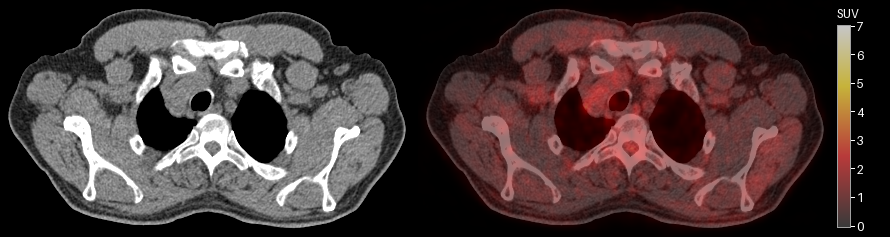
PET/CT with FDG, transverse slice; left: CT; right: fused PET/CT.
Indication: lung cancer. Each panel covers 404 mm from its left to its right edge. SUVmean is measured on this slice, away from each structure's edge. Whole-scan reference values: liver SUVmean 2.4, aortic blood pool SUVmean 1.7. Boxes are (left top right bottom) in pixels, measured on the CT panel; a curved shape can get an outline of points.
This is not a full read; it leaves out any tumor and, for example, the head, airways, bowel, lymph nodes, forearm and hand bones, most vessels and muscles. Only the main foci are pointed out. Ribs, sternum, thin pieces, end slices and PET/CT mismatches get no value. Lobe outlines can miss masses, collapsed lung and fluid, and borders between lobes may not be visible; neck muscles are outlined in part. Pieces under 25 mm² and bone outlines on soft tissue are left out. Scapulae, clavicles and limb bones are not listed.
Level of the thoracic inlet.
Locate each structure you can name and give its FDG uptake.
Structures:
- Left upper lobe: (232 91 285 160); SUVmean about 0.6, well below the liver
- Right upper lobe: (138 89 186 150); SUVmean about 0.7, well below the liver
- Left deep back muscles: (215 163 246 191); SUVmean about 0.9
- Right deep back muscles: (170 160 205 190); SUVmean about 1.0
- Sternum: (181 39 237 61)
- Vertebrae (parts of two levels): (197 114 220 127) and outline 217,129 226,129 226,147 245,160 246,168 241,170 236,163 223,159 214,164 210,173 209,166 200,156 178,162 178,155 196,146 203,132 209,134; SUVmean about 1.6
- Right ribs: (137 61 160 102) and outline 193,131 197,134 196,139 182,149 173,162 158,168 160,161 169,152 181,145 and (130 135 145 153)
- Left ribs: (254 64 280 102) and (284 132 296 153) and outline 231,132 247,155 258,163 282,169 285,173 274,179 267,179 258,173 248,163 244,154 231,144